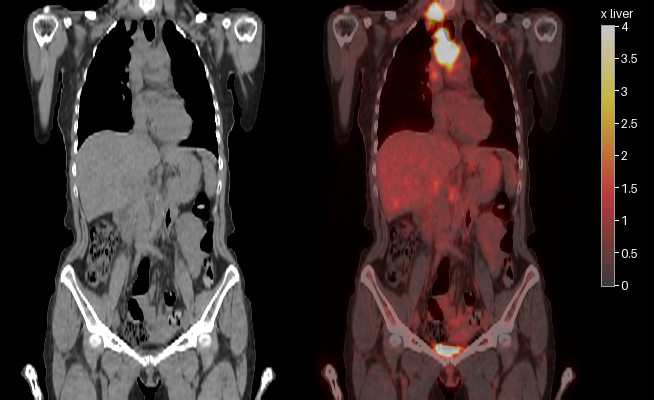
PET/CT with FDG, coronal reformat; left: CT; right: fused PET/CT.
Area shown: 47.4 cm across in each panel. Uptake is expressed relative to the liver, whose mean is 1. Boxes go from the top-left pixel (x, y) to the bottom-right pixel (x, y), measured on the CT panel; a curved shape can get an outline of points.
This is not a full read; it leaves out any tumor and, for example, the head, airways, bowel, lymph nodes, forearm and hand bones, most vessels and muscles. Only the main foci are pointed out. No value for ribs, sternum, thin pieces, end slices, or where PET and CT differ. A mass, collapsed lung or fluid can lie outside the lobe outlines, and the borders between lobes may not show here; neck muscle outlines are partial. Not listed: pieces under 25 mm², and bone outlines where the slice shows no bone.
The plane lies in the middle of the trunk.
[{"structure": "urinary bladder", "location": "(133, 337) to (162, 352)", "uptake": "peak over 4 x liver, where the scale ends"}, {"structure": "liver", "location": "(78, 131) to (160, 221) and (162, 147) to (188, 165)", "uptake": "here 1.0 times the whole liver's mean"}, {"structure": "left lower lobe", "location": "(182, 106) to (217, 155)", "uptake": "mean uptake 0.2 times the liver's"}, {"structure": "right lower lobe", "location": "(78, 103) to (132, 146)", "uptake": "mean uptake 0.3 times the liver's"}, {"structure": "right middle lobe", "location": "(81, 84) to (130, 115)", "uptake": "mean uptake 0.3 times the liver's"}, {"structure": "left upper lobe", "location": "(163, 22) to (213, 118)", "uptake": "mean uptake 0.3 times the liver's"}, {"structure": "right upper lobe", "location": "(82, 22) to (132, 90)", "uptake": "mean uptake 0.2 times the liver's"}, {"structure": "pancreas", "location": "(166, 178) to (180, 199)", "uptake": "mean uptake 0.7 times the liver's"}, {"structure": "spleen", "location": "(202, 156) to (215, 196)", "uptake": "mean uptake 0.5 times the liver's"}, {"structure": "stomach", "location": "(179, 153) to (200, 202)", "uptake": "mean uptake 0.9 times the liver's"}, {"structure": "myocardium", "location": "outline (170, 100) (180, 100) (190, 116) (192, 127) (186, 140) (162, 140) (162, 137) (156, 133) (155, 125) (168, 137) (180, 137) (181, 134) (186, 133) (188, 127) (186, 116) (183, 115) (179, 106) (173, 105)"}, {"structure": "left atrium", "location": "(145, 91) to (167, 124)"}, {"structure": "right atrium", "location": "(131, 97) to (148, 127)", "uptake": "mean uptake 0.7 times the liver's"}, {"structure": "left ventricle", "location": "(158, 103) to (187, 136)", "uptake": "mean uptake 0.7 times the liver's"}, {"structure": "aorta", "location": "(152, 187) to (164, 230) and (149, 53) to (167, 68)", "uptake": "mean uptake 0.8 times the liver's"}, {"structure": "left iliac artery", "location": "(159, 253) to (162, 258)"}, {"structure": "left external iliac artery", "location": "(184, 312) to (187, 315)"}, {"structure": "right iliac artery", "location": "(133, 253) to (140, 271)"}, {"structure": "right external iliac artery", "location": "(114, 312) to (116, 315)"}, {"structure": "left common iliac vein", "location": "(144, 244) to (158, 255)"}, {"structure": "left external iliac or femoral vein", "location": "(182, 316) to (188, 327)"}, {"structure": "right external iliac or femoral vein", "location": "(112, 316) to (118, 327)"}, {"structure": "right common iliac vein", "location": "(136, 244) to (141, 252)"}, {"structure": "inferior vena cava", "location": "(136, 172) to (148, 233) and (132, 122) to (150, 143)", "uptake": "mean uptake 0.8 times the liver's"}, {"structure": "pulmonary artery", "location": "(144, 69) to (168, 83)", "uptake": "mean uptake 0.7 times the liver's"}, {"structure": "left gluteus medius", "location": "(231, 284) to (244, 336)", "uptake": "mean uptake 0.2 times the liver's"}, {"structure": "right gluteus medius", "location": "(53, 284) to (66, 343)", "uptake": "mean uptake 0.3 times the liver's"}, {"structure": "left gluteus minimus", "location": "(218, 294) to (231, 336)", "uptake": "mean uptake 0.2 times the liver's"}, {"structure": "right gluteus minimus", "location": "(65, 291) to (80, 336)", "uptake": "mean uptake 0.3 times the liver's"}, {"structure": "left iliopsoas", "location": "outline (179, 262) (187, 272) (194, 297) (198, 297) (203, 291) (211, 291) (212, 287) (215, 287) (221, 281) (219, 290) (211, 297) (201, 312) (198, 321) (190, 321) (188, 318) (188, 312) (177, 283) (177, 266) and (202, 350) to (215, 368)", "uptake": "mean uptake 0.3 times the liver's"}, {"structure": "right iliopsoas", "location": "outline (119, 256) (125, 256) (124, 280) (111, 312) (110, 324) (105, 327) (98, 318) (95, 309) (92, 308) (84, 294) (81, 293) (79, 284) (82, 284) (86, 291) (96, 294) (97, 297) (104, 297) (108, 293) (111, 275) and (86, 350) to (97, 368)", "uptake": "mean uptake 0.3 times the liver's"}, {"structure": "left ilium, acetabulum and superior pubic ramus", "location": "outline (229, 266) (233, 266) (236, 269) (238, 280) (235, 280) (225, 291) (210, 330) (199, 331) (195, 346) (187, 346) (186, 349) (175, 349) (165, 358) (160, 358) (157, 365) (152, 365) (150, 356) (157, 356) (163, 350) (167, 350) (171, 344) (180, 340) (182, 334) (186, 334) (193, 325) (201, 321) (212, 297) (218, 293)", "uptake": "mean uptake 0.4 times the liver's"}, {"structure": "right ilium, acetabulum and superior pubic ramus", "location": "outline (65, 266) (70, 266) (72, 269) (74, 280) (79, 287) (80, 293) (83, 294) (95, 312) (98, 321) (111, 334) (115, 334) (119, 341) (123, 341) (130, 350) (139, 353) (140, 356) (148, 356) (148, 365) (141, 365) (137, 358) (127, 355) (126, 352) (118, 352) (117, 349) (104, 346) (101, 337) (89, 330) (70, 287) (61, 280)", "uptake": "mean uptake 0.5 times the liver's"}, {"structure": "left clavicle", "location": "(196, 16) to (205, 21)"}, {"structure": "right clavicle", "location": "(86, 12) to (94, 18)"}, {"structure": "left femur", "location": "(199, 334) to (210, 346)"}, {"structure": "right femur", "location": "(89, 334) to (101, 346)"}, {"structure": "left humerus", "location": "(234, 16) to (255, 43)", "uptake": "mean uptake 0.2 times the liver's"}, {"structure": "right humerus", "location": "(33, 16) to (57, 46)", "uptake": "mean uptake 0.2 times the liver's"}, {"structure": "left scapula", "location": "(223, 19) to (229, 27)"}, {"structure": "right scapula", "location": "(64, 19) to (70, 27) and (44, 9) to (47, 15)"}, {"structure": "vertebrae (parts of two levels)", "location": "(139, 0) to (154, 8) and (144, 9) to (147, 11)"}, {"structure": "right ribs", "location": "(107, 22) to (115, 33) and (93, 47) to (96, 55) and (84, 72) to (86, 80) and (78, 91) to (80, 99) and (75, 106) to (78, 111) and (74, 122) to (77, 133) and (74, 141) to (77, 152) and (73, 162) to (74, 174) and (74, 187) to (77, 196)"}, {"structure": "left ribs", "location": "(177, 28) to (184, 36) and (196, 44) to (199, 55) and (204, 66) to (208, 77) and (210, 84) to (213, 93) and (214, 103) to (217, 108) and (215, 116) to (219, 124) and (216, 131) to (219, 143) and (218, 156) to (222, 168) and (217, 181) to (220, 193)"}]
Increased uptake in the chest, near the midline, next to the aorta covers (124, 0) to (160, 71) (peak over 4 x liver, where the scale ends). There is a focus of increased uptake in the chest, right of the midline (peak uptake 1.9 times the liver's mean), at (131, 69) to (137, 80).